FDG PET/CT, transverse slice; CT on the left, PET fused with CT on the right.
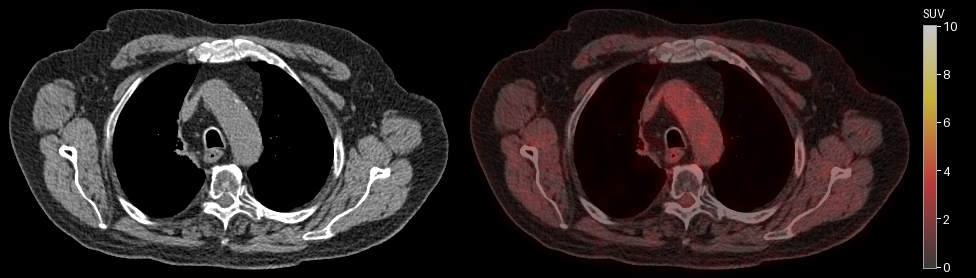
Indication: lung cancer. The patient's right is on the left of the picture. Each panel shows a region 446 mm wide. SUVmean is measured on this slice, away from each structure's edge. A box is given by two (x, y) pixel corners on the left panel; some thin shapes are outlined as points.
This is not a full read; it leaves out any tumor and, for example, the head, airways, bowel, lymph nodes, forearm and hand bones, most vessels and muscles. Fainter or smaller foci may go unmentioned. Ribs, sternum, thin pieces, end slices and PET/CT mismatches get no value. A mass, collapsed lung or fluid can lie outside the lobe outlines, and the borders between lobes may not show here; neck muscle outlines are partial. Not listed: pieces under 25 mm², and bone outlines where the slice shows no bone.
The slice passes through the chest.
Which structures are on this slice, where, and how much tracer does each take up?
On this slice:
Left lower lobe: (258, 197)-(292, 210)
Right lower lobe: (155, 196)-(192, 216)
Left upper lobe: (248, 63)-(332, 206); SUVmean 0.3
Right upper lobe: (115, 65)-(204, 215); SUVmean 0.4
Aorta: (208, 87)-(261, 164); SUVmean 2.0
Left deep back muscles: (232, 216)-(264, 238); SUVmean 0.5
Right deep back muscles: (184, 217)-(220, 239); SUVmean 0.7
Left scapula: outline (373, 167) (388, 168) (390, 172) (386, 177) (375, 179) (365, 198) (335, 221) (330, 236) (304, 238) (307, 232) (323, 228) (336, 216) (357, 204) (366, 191)
Right scapula: outline (63, 145) (75, 148) (78, 183) (86, 197) (94, 203) (106, 227) (99, 226) (100, 219) (94, 207) (78, 189) (75, 183) (74, 165) (59, 151)
Sternum: (208, 41)-(241, 62)
Vertebra: (204, 165)-(260, 227); SUVmean 0.7
Right ribs: outline (138, 79) (135, 89) (127, 97) (118, 113) (114, 132) (107, 142) (107, 127) (111, 114) (131, 85) and (121, 199)-(154, 224)
Left ribs: (276, 56)-(300, 82) and (335, 137)-(343, 176) and outline (245, 188) (254, 200) (272, 211) (297, 213) (315, 209) (308, 216) (292, 223) (267, 218) (243, 198)